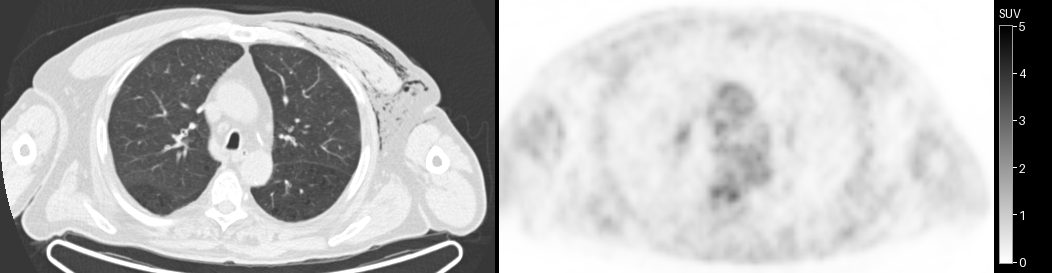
PET/CT with FDG, axial view (lung window); CT on the left, PET in inverted gray scale on the right.
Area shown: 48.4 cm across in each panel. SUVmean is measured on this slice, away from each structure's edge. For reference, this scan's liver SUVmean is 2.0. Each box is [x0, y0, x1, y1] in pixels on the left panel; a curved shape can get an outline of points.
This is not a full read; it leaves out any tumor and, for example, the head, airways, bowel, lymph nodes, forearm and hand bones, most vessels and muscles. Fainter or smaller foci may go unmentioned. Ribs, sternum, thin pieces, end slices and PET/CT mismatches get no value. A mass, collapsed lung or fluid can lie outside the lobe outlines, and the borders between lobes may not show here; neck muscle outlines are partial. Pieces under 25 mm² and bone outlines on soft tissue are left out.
Chest.
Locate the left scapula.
Outline 366,216 369,217 369,220 353,235 334,244 329,243 331,238 341,234 352,224.
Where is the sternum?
At [228, 25, 258, 41].
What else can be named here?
Left deep back muscles: [229, 221, 268, 243]; SUVmean about 0.7
Right ribs: [109, 57, 139, 93] and [97, 120, 105, 162] and outline 115,195 122,198 132,209 146,217 155,220 170,220 171,222 160,225 159,223 144,222 130,211 127,211
Right scapula: [87, 205, 114, 232]
Left ribs: [338, 69, 364, 102] and outline 366,149 368,149 368,160 364,176 348,199 349,187 357,173 361,155 365,153
Left lower lobe: [251, 161, 351, 222]; SUVmean about 0.4, well below the liver
Right deep back muscles: [180, 218, 219, 240]; SUVmean about 0.7
Right humerus: [13, 134, 35, 165]; SUVmean about 0.9
Vertebra: [206, 172, 247, 230]; SUVmean about 1.9
Left humerus: [426, 146, 448, 173]; SUVmean about 0.4
Left upper lobe: [249, 44, 360, 173]; SUVmean about 0.4, well below the liver
Aorta: [217, 83, 257, 122] and [240, 151, 271, 185]; SUVmean about 1.6, below the liver
Right lower lobe: [123, 183, 207, 216]; SUVmean about 0.4, well below the liver
Right upper lobe: [107, 38, 243, 194]; SUVmean about 0.4, well below the liver